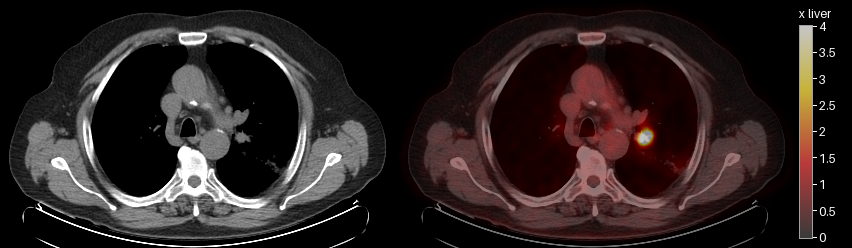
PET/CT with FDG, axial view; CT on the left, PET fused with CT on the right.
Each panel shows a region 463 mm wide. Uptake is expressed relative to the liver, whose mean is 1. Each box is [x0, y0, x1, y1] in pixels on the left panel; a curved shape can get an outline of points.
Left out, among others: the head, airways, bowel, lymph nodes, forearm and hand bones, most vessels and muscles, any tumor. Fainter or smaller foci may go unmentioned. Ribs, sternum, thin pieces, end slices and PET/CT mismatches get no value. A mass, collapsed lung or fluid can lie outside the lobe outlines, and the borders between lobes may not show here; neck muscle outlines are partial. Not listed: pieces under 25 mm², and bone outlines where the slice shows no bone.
Chest.
[{"structure": "left lower lobe", "location": "[217, 150, 276, 195]", "uptake": "mean uptake 0.3 times the liver's"}, {"structure": "left upper lobe", "location": "[208, 43, 297, 174] and [230, 141, 236, 150]", "uptake": "mean uptake 0.2 times the liver's"}, {"structure": "right upper lobe", "location": "[93, 45, 185, 194]", "uptake": "mean uptake 0.2 times the liver's"}, {"structure": "aorta", "location": "[172, 66, 204, 101] and [200, 130, 229, 158]", "uptake": "mean uptake 0.8 times the liver's"}, {"structure": "left deep back muscles", "location": "[199, 196, 227, 215]", "uptake": "mean uptake 0.3 times the liver's"}, {"structure": "right deep back muscles", "location": "[162, 195, 191, 215]", "uptake": "mean uptake 0.3 times the liver's"}, {"structure": "left scapula", "location": "outline 331,153 338,154 340,156 340,158 331,165 328,165 324,169 318,180 313,185 306,190 296,195 294,195 288,199 285,203 284,207 281,209 280,207 289,196 299,193 316,180 322,171 327,156"}, {"structure": "right scapula", "location": "outline 59,157 66,162 72,176 80,185 101,195 115,209 112,209 97,194 79,186 67,170 55,167 52,164 52,160"}, {"structure": "sternum", "location": "[179, 32, 206, 45]"}, {"structure": "vertebrae (parts of two levels)", "location": "[191, 151, 203, 158] and [166, 152, 220, 201] and [194, 202, 198, 215]"}, {"structure": "right ribs", "location": "[92, 62, 118, 101] and [84, 121, 92, 162] and outline 177,170 180,174 179,180 161,201 134,206 115,197 117,192 133,198 150,196 163,188"}, {"structure": "left ribs", "location": "[264, 50, 290, 78] and outline 304,133 304,145 299,163 292,176 285,182 299,137 300,135 303,136 and outline 210,169 213,170 217,181 233,195 246,200 260,199 265,203 258,207 245,207 225,201 221,192 208,179"}]
There is a focus of increased uptake in the chest, left of the midline, next to the left upper lobe (peak above 4 times the liver's mean, the top of the scale), at [236, 126, 255, 147].